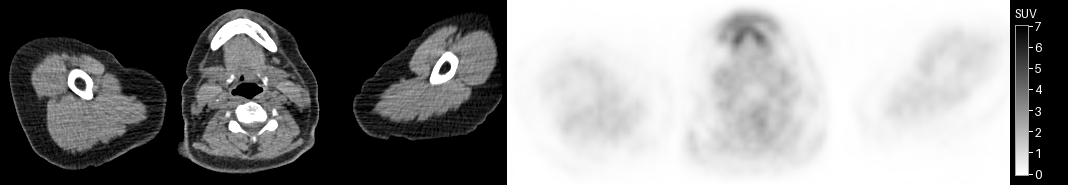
PET/CT with FDG, axial view; left: CT; right: PET, darker meaning more uptake.
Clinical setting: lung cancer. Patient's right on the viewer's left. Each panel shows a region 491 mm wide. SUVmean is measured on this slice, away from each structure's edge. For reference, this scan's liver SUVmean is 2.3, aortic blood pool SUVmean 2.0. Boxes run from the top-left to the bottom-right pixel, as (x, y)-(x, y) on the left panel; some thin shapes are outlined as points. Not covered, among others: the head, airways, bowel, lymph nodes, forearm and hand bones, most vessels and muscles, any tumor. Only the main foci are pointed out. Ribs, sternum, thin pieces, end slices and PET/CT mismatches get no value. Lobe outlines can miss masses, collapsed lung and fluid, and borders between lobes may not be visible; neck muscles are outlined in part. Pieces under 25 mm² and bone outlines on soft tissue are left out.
Level of the middle cervical spine.
| Structure | Location | Uptake |
|---|---|---|
| left deep back muscles (part) | (263, 137)-(270, 145) | - |
| left humerus | (429, 53)-(457, 84) | SUVmean 0.7 |
| right humerus | (68, 70)-(93, 99) | SUVmean 0.8 |
| cervical vertebrae (parts of two levels) | (237, 102)-(265, 121) and (272, 109)-(276, 115) and (229, 120)-(241, 128) and (260, 122)-(276, 133) and (231, 128)-(244, 132) | SUVmean 2.2 |
Focal uptake at the level of the middle of the neck, over 4 cm in front of the spine, at (225, 19)-(257, 45): peak SUV 4.4 in this picture.